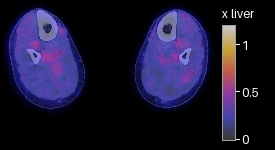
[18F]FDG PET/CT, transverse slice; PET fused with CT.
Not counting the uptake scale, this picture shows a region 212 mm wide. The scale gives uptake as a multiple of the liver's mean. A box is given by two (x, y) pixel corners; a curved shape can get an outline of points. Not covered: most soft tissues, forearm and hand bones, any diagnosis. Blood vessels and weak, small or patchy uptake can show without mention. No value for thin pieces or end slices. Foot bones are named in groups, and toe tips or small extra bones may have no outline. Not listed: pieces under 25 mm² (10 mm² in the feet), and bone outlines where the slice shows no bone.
The slice passes through the lower legs.
| Structure | Location | Uptake |
|---|---|---|
| left fibula | (180, 46)-(191, 64) | - |
| right fibula | (28, 48)-(40, 64) | - |
| left tibia | (157, 11)-(177, 42) | about 0.1 x liver |
| right tibia | (37, 10)-(57, 41) | about 0.1 x liver |